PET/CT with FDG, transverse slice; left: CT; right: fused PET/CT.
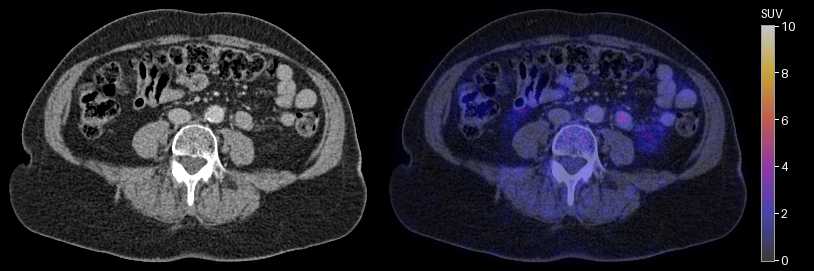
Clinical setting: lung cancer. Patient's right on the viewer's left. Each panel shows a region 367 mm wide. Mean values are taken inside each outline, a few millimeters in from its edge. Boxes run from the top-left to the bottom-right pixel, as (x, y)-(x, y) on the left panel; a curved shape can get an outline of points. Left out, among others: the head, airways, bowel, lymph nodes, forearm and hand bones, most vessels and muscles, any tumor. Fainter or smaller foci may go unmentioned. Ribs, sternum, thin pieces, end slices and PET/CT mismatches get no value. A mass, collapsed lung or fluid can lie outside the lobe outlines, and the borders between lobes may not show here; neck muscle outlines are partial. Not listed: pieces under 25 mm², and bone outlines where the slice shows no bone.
The slice passes through the abdomen.
The aorta is at (204, 106)-(223, 122), mean SUV 1.5. IVC, (169, 109)-(191, 125), mean SUV 1.1. Left paraspinal muscles (198, 180)-(257, 223): mean SUV 1.0. Right paraspinal muscles, (124, 173)-(184, 220), mean SUV 1.1. The left psoas muscle is at (222, 130)-(252, 163), mean SUV 1.1. The right psoas muscle is at (133, 121)-(168, 156), mean SUV 0.8. Vertebra (172, 124)-(224, 205): mean SUV 2.0.